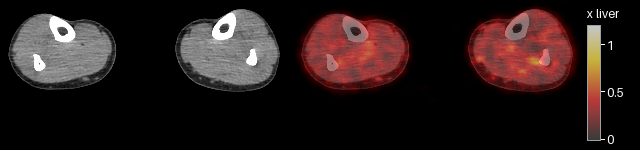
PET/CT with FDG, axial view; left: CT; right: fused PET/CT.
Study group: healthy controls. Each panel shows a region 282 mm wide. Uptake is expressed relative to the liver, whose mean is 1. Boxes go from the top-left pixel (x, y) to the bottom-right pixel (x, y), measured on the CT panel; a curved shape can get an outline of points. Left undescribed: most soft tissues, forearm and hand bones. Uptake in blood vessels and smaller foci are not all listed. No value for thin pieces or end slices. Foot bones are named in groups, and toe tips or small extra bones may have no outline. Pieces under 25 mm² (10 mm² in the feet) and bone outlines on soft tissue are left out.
Lower legs.
[{"structure": "left fibula", "location": "(246, 49) to (256, 65)"}, {"structure": "right fibula", "location": "(33, 54) to (44, 70)"}, {"structure": "left tibia", "location": "(212, 13) to (236, 40)", "uptake": "mean uptake 0.1 times the liver's"}, {"structure": "right tibia", "location": "(49, 16) to (75, 42)", "uptake": "mean uptake 0.1 times the liver's"}]